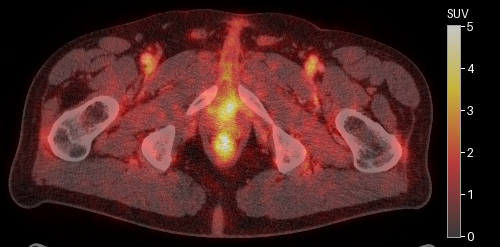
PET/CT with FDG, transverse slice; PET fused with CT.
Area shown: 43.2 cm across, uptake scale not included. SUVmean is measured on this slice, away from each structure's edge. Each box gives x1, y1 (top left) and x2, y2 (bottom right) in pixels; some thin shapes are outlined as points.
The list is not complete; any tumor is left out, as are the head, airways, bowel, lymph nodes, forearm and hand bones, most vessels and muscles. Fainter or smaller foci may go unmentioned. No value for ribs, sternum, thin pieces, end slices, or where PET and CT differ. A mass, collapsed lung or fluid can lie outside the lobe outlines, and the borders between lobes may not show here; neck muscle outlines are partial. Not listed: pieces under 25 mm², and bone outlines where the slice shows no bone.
The slice passes through the pelvis.
On this slice:
Right femoral artery: x1=141 y1=53 x2=149 y2=63
Left gluteus maximus: x1=241 y1=171 x2=403 y2=216; mean SUV 0.6
Right gluteus maximus: x1=41 y1=160 x2=201 y2=213; mean SUV 0.6
Left iliopsoas muscle: x1=324 y1=67 x2=363 y2=104; mean SUV 0.8
Right iliopsoas muscle: x1=98 y1=57 x2=137 y2=90; mean SUV 0.8
Left ischiopubic ramus and ischium: outline 238,84 257,97 276,127 305,148 305,158 288,172 278,169 269,128 242,101; mean SUV 1.1
Right ischium: x1=142 y1=125 x2=175 y2=170; mean SUV 1.1
Right ischiopubic ramus: outline 213,85 217,89 211,101 192,115 186,116 193,100
Left femur: x1=335 y1=108 x2=401 y2=172; mean SUV 0.6
Right femur: x1=48 y1=95 x2=119 y2=161; mean SUV 0.6